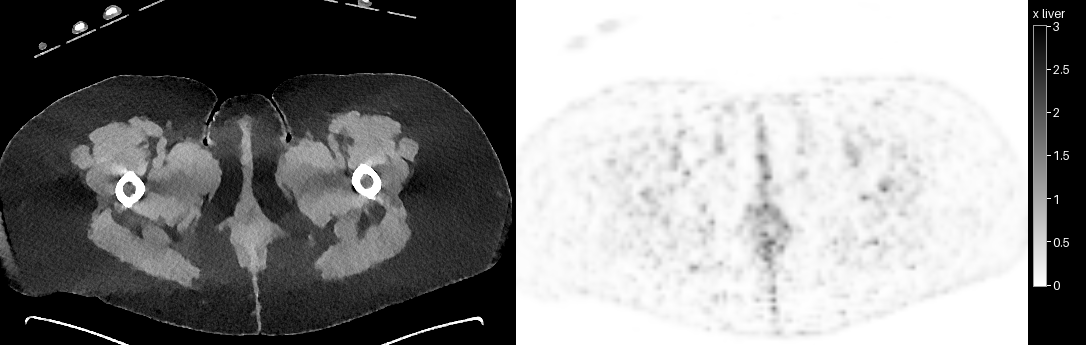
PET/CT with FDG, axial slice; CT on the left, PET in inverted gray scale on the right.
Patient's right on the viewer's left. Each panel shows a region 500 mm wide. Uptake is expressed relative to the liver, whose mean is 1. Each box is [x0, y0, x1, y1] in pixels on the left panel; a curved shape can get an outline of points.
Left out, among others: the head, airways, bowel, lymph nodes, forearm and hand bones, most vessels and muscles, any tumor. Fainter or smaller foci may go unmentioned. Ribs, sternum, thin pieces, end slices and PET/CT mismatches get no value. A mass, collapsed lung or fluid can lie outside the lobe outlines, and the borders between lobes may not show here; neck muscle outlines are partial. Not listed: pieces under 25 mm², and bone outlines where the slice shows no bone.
Upper thighs.
Outlined structures:
- Left gluteus maximus: [320, 207, 405, 275]; about 0.2 x liver
- Right gluteus maximus: [94, 216, 193, 280]; about 0.2 x liver
- Left femur: [351, 163, 381, 199]; about 0.5 x liver
- Right femur: [115, 170, 145, 206]; about 0.3 x liver